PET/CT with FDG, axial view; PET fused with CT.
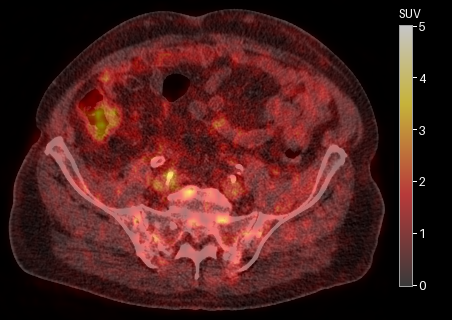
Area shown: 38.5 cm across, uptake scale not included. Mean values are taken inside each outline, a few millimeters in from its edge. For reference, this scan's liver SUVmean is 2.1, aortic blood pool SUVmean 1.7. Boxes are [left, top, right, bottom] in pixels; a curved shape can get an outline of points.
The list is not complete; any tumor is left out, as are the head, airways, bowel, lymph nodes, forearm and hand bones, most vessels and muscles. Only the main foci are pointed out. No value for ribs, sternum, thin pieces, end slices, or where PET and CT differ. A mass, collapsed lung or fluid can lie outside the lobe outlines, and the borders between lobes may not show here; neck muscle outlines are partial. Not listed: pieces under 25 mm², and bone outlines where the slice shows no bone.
The slice passes through the pelvis.
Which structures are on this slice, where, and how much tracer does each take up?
| Structure | Location | Uptake |
|---|---|---|
| left iliac artery | [236, 164, 243, 174] | - |
| right iliac artery | [151, 156, 164, 166] | - |
| left iliac vein | [224, 183, 243, 200] | mean SUV 2.1, similar to the liver |
| right iliac vein | [153, 175, 166, 191] | - |
| left paraspinal muscles | [202, 261, 226, 289] | mean SUV 1.0 |
| right paraspinal muscles | [165, 260, 192, 288] | mean SUV 0.8 |
| left gluteus maximus | [239, 244, 332, 289] | mean SUV 0.7 |
| right gluteus maximus | [51, 233, 153, 288] | mean SUV 0.7 |
| left gluteus medius | outline 345,169 352,178 352,191 341,222 326,234 300,245 284,251 265,252 265,244 274,233 318,209 330,197 | mean SUV 1.1 |
| right gluteus medius | outline 41,173 52,178 77,206 123,230 129,240 127,245 105,245 71,232 57,222 45,208 37,185 37,176 | mean SUV 0.8 |
| right gluteus minimus | outline 48,161 52,161 58,167 70,185 93,208 76,202 65,191 56,176 48,169 | - |
| left iliopsoas muscle | [244, 153, 323, 211] | mean SUV 1.3 |
| right iliopsoas muscle | [76, 159, 150, 205] | mean SUV 1.2 |
| left iliac bone | outline 331,143 342,148 347,156 330,178 322,196 311,207 278,225 262,244 256,259 245,270 232,273 232,255 243,247 258,214 282,215 297,208 311,194 | mean SUV 1.2 |
| right iliac bone | outline 57,135 61,135 84,184 96,197 116,208 141,206 139,217 155,244 156,266 151,268 140,259 133,241 119,221 77,193 56,160 46,153 46,145 | mean SUV 1.3 |
| sacrum | [140, 206, 257, 260] and outline 183,244 188,244 194,251 201,251 205,246 211,246 216,249 214,251 216,257 206,256 200,260 198,274 195,276 194,261 190,257 176,257 | mean SUV 1.4 |
| vertebra | [171, 186, 228, 205] | - |